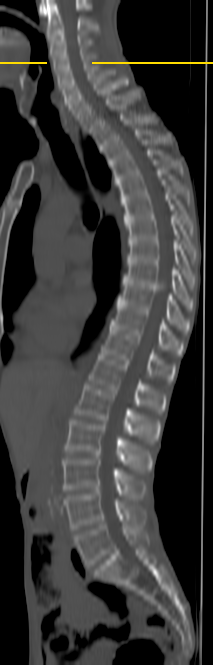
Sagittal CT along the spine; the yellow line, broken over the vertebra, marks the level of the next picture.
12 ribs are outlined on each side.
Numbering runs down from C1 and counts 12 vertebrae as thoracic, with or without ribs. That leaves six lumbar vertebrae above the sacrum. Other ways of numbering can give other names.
The slice is at C4.
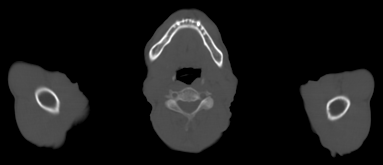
Axial CT, bone window.
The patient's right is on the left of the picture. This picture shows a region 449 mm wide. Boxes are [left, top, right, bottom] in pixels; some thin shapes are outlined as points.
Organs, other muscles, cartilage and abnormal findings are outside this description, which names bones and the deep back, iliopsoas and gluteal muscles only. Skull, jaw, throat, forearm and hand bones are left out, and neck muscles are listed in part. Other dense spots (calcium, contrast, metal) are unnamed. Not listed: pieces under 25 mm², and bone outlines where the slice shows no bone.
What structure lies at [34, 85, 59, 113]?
Right humerus.
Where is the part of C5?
At [186, 98, 211, 116].
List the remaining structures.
C4 vertebra: [165, 87, 199, 119] and [201, 100, 212, 108]
Left humerus: [326, 93, 350, 120]